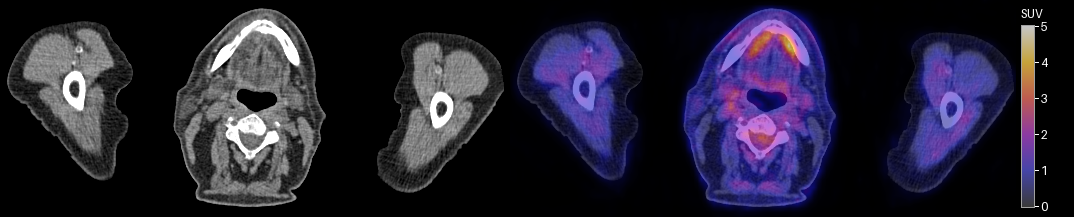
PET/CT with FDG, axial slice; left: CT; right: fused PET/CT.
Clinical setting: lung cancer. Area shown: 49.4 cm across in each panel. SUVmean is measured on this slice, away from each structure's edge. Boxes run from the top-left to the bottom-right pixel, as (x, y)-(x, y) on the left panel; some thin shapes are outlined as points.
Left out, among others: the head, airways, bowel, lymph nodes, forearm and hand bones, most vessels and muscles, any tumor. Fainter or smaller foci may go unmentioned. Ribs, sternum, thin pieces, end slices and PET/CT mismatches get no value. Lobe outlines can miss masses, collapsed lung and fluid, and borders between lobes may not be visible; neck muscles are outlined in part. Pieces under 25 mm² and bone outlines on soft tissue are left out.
Level of the middle cervical spine.
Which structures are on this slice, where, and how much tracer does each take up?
Structures:
- Left humerus: (431, 91)-(452, 127); mean SUV 1.0
- Right humerus: (63, 70)-(84, 109); mean SUV 1.1
- Cervical vertebra: (226, 115)-(277, 158); mean SUV 2.0
Focal uptake at the level of the middle of the neck, over 4 cm in front of the spine, at (271, 36)-(285, 55): SUV up to 4.6 here. A focus of increased uptake lies at the level of the middle of the neck, over 4 cm in front of the spine, near the midline, at (243, 33)-(258, 51); SUV up to 3.5 here.